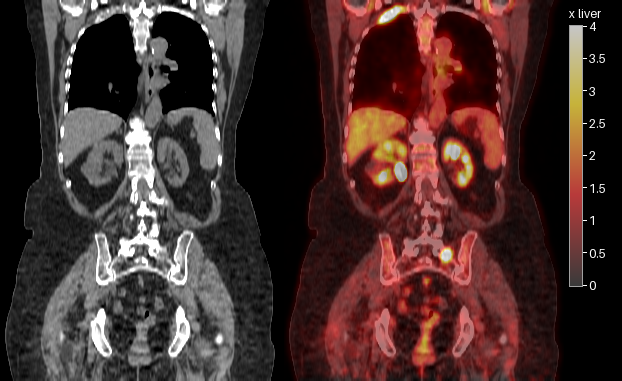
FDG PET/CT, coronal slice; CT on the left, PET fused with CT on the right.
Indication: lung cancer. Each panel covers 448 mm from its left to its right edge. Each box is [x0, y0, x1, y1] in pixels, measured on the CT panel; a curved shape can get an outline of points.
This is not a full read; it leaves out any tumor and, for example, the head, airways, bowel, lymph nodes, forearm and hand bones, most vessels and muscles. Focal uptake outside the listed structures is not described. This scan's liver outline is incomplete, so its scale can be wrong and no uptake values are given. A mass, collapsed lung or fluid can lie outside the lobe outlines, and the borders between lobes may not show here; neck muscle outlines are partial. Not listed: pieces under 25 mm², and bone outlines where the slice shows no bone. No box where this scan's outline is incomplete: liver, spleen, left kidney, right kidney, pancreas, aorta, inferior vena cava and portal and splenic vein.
The plane lies in the back part of the trunk.
The right adrenal gland is at [117, 128, 121, 133]. Left lower lobe at [161, 72, 212, 111]. The right lower lobe is at [69, 56, 138, 118]. The left upper lobe is at [152, 12, 212, 80]. Right upper lobe at [73, 16, 135, 65]. The stomach is at [166, 112, 174, 124] and [179, 116, 183, 121]. Pulmonary artery at [163, 59, 177, 68]. Left deep back muscles at [160, 215, 172, 227] and [147, 0, 158, 5]. Right deep back muscles at [103, 203, 132, 243] and [124, 0, 138, 5]. The left gluteus maximus is at [202, 262, 232, 324]. Right gluteus maximus at outline 77,259 80,259 80,271 74,287 73,299 62,318 55,322 53,336 56,352 55,355 52,355 46,343 48,306 57,284. The left gluteus medius is at [188, 240, 206, 286]. Right gluteus medius: [83, 240, 96, 289]. Left psoas: [156, 172, 165, 193]. The right psoas is at [120, 175, 126, 193]. Left ilium: [170, 231, 193, 283]. Left hip bone at [169, 306, 189, 355]. Right ilium at [95, 234, 112, 283]. Right hip bone at [91, 309, 110, 355]. Sacrum: [110, 247, 173, 280]. The left clavicle is at [183, 0, 187, 2]. Right clavicle: [100, 0, 106, 2]. Left femur at [216, 334, 222, 343]. The right femur is at [59, 334, 62, 343]. Left humerus: [202, 0, 225, 11]. Right humerus at [60, 0, 84, 11]. The left scapula is at [205, 9, 217, 15] and [190, 0, 195, 8]. Right scapula: [91, 0, 96, 8] and [72, 12, 79, 15]. The vertebrae (parts of 12 levels) are at [139, 3, 145, 8] and [123, 3, 140, 15] and [143, 6, 160, 15] and [133, 19, 149, 36] and [136, 37, 146, 49] and [139, 50, 143, 52] and [130, 125, 147, 136] and [128, 137, 151, 152] and [128, 156, 153, 174] and [132, 175, 140, 189] and [144, 175, 152, 186] and [130, 190, 133, 202] and [151, 190, 167, 205] and [137, 200, 154, 214] and [138, 219, 145, 233] and [148, 225, 156, 236] and [153, 231, 157, 236] and [123, 234, 155, 246]. Right ribs: outline 117,6 117,11 113,11 112,15 108,15 107,18 103,18 102,21 96,21 98,16 106,15 107,9 116,9 and [78, 28, 83, 36] and [71, 44, 74, 52] and [67, 56, 71, 65] and [65, 69, 69, 77] and [65, 84, 69, 93] and [65, 103, 66, 115] and [60, 125, 63, 136] and [59, 153, 61, 161] and [67, 178, 69, 186]. Left ribs at outline 161,6 173,6 174,9 183,9 184,12 190,12 190,15 193,16 193,18 188,18 187,15 180,15 179,11 161,11 and [150, 19, 151, 24] and [202, 25, 207, 33] and [209, 41, 213, 49] and [212, 53, 216, 61] and [213, 69, 217, 77] and [212, 84, 215, 93] and [213, 103, 215, 115] and [215, 128, 219, 140] and [218, 156, 221, 165] and [211, 181, 214, 186].